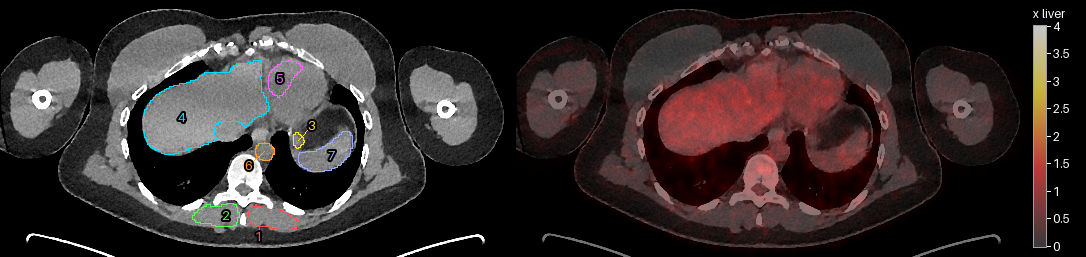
18F-FDG PET/CT, axial view; left: CT; right: fused PET/CT.
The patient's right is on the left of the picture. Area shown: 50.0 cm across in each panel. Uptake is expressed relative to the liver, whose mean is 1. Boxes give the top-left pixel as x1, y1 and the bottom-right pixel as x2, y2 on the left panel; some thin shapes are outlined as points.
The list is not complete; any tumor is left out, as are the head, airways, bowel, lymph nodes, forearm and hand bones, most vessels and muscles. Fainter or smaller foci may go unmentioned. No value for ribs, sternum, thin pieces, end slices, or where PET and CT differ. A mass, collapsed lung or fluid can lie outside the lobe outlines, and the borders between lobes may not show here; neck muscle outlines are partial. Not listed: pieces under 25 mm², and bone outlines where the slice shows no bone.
Lower chest and upper abdomen.
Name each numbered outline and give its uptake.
1: left deep back muscles, mean uptake 0.2 times the liver's
2: right deep back muscles, mean uptake 0.2 times the liver's
3: stomach
4: liver, mean uptake on this slice 1.0 times the whole liver's mean
5: right ventricle, mean uptake 0.7 times the liver's
6: aorta, mean uptake 0.7 times the liver's
7: spleen, mean uptake 0.6 times the liver's
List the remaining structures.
Left lower lobe: outline 348,103 357,103 364,122 360,164 349,187 323,207 301,208 287,202 276,193 265,174 275,154 272,137 278,132 286,134 291,159 301,171 312,175 332,174 343,168 358,148 359,126; mean uptake 0.2 times the liver's
Right lower lobe: outline 147,91 152,93 140,111 140,136 146,148 159,157 174,160 213,143 235,142 242,135 251,138 249,147 231,155 220,179 191,202 176,205 153,194 143,184 130,157 127,122 133,106; mean uptake 0.2 times the liver's
Right middle lobe: outline 195,62 203,63 203,67 191,78 170,82 158,90 150,91 169,75
Left upper lobe: x1=332 y1=85 x2=357 y2=104
Myocardium: x1=281 y1=67 x2=325 y2=120
Left ventricle: x1=298 y1=75 x2=319 y2=99; mean uptake 0.9 times the liver's
Inferior vena cava: x1=215 y1=122 x2=244 y2=141; mean uptake 0.8 times the liver's
Left humerus: x1=437 y1=100 x2=455 y2=117; mean uptake 0.2 times the liver's
Right humerus: x1=32 y1=89 x2=51 y2=108; mean uptake 0.2 times the liver's
Vertebrae (parts of two levels): x1=213 y1=154 x2=272 y2=207 and x1=239 y1=215 x2=244 y2=223; mean uptake 0.8 times the liver's
Right ribs: x1=166 y1=56 x2=191 y2=77 and x1=132 y1=86 x2=146 y2=99 and x1=121 y1=107 x2=128 y2=125 and x1=121 y1=138 x2=128 y2=157 and x1=138 y1=183 x2=156 y2=203 and x1=181 y1=199 x2=204 y2=209
Left ribs: x1=297 y1=49 x2=322 y2=66 and x1=351 y1=84 x2=364 y2=102 and x1=363 y1=110 x2=371 y2=128 and x1=361 y1=144 x2=368 y2=165 and x1=329 y1=190 x2=351 y2=211 and x1=280 y1=201 x2=303 y2=214